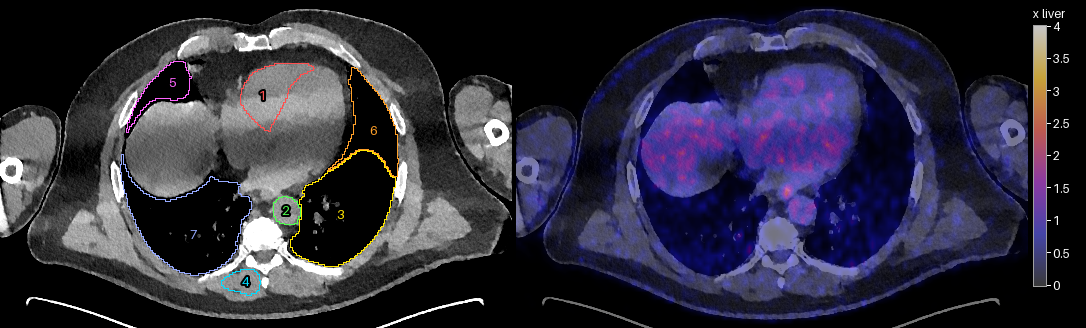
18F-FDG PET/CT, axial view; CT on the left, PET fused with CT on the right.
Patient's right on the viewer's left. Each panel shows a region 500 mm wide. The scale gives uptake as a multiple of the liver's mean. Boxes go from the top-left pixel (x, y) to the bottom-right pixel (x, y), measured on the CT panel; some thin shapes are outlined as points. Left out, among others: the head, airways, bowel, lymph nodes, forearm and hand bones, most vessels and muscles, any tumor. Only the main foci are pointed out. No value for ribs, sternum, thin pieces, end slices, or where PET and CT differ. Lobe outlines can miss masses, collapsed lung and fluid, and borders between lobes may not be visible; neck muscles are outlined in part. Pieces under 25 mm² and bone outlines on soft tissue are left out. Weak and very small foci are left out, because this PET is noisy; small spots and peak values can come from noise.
Level of the lung bases and upper abdomen.
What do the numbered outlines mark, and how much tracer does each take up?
1: right ventricle, about 0.9 x liver
2: aorta, about 1.1 x liver
3: lower lobe of the left lung, about 0.5 x liver
4: right paraspinal muscles, about 0.4 x liver
5: middle lobe of the right lung, about 0.2 x liver
6: upper lobe of the left lung, about 0.2 x liver
7: lower lobe of the right lung, about 0.4 x liver
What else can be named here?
Liver: (126, 101) to (215, 196); mean uptake on this slice 1.1 times the whole liver's mean
Heart muscle: outline (314, 69) (328, 69) (344, 86) (345, 118) (339, 144) (331, 158) (319, 170) (308, 171) (306, 168) (320, 156) (331, 136) (337, 105) (334, 83) (323, 78) (309, 81) (300, 89) (293, 118) (276, 142) (272, 139) (271, 128) (291, 86) (301, 75); about 0.7 x liver
Left atrium: (251, 148) to (303, 191); about 0.9 x liver
Right atrium: (220, 102) to (270, 167); about 1.0 x liver
Left ventricle: (277, 79) to (336, 167); about 1.0 x liver
Left paraspinal muscles: (271, 266) to (316, 291); about 0.4 x liver
Left humerus: (485, 119) to (509, 144); about 0.4 x liver
Right humerus: (0, 158) to (22, 183); about 0.3 x liver
Sternum: (239, 35) to (270, 50)
Vertebrae (parts of three levels): (244, 227) to (280, 250) and (272, 254) to (280, 261) and (245, 256) to (255, 262) and (247, 260) to (281, 273) and (262, 277) to (268, 287)
Right ribs: (120, 91) to (136, 125) and (111, 162) to (122, 201) and outline (242, 244) (246, 248) (246, 254) (235, 267) (210, 278) (196, 280) (231, 264) (238, 257)
Left ribs: (334, 45) to (359, 65) and (391, 103) to (404, 133) and (395, 162) to (407, 201) and outline (282, 242) (288, 253) (299, 261) (321, 268) (353, 267) (337, 275) (306, 270) (282, 256) (279, 252)